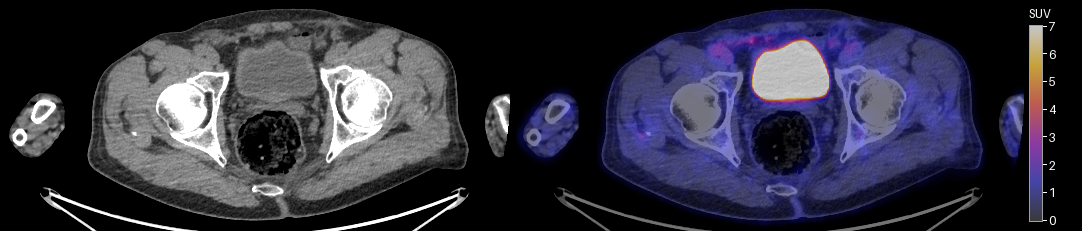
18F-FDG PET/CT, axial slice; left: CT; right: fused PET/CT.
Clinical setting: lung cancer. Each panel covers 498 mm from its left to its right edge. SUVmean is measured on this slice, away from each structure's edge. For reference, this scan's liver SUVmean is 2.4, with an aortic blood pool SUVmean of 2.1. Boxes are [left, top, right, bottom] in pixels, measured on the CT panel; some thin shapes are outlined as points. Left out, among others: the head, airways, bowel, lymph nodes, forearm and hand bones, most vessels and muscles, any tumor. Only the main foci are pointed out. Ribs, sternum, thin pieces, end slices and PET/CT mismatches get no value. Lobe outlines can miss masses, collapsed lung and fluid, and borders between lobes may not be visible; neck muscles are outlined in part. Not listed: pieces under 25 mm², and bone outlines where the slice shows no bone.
Pelvis.
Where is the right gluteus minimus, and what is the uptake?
At [126, 101, 154, 132]; SUVmean about 1.2.
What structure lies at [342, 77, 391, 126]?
Left femur, SUVmean about 0.3.
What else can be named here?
Coccyx or lowest sacrum: [253, 185, 281, 195]
Right femur: [156, 82, 206, 132]; SUVmean about 0.2
Left gluteus minimus: [402, 57, 415, 107]; SUVmean about 0.8
Right iliopsoas: [156, 46, 203, 73]; SUVmean about 0.9
Left external iliac or femoral artery: [336, 42, 347, 52]
Right external iliac or femoral artery: [194, 45, 206, 55]
Urinary bladder: [235, 42, 316, 100]; peak over SUV 7, where the scale ends
Left hip bone around the acetabulum: [321, 66, 381, 162]; SUVmean about 0.9
Left external iliac or femoral vein: [324, 48, 339, 64]
Right hip bone around the acetabulum: [172, 72, 227, 164]; SUVmean about 0.9
Right external iliac or femoral vein: [205, 49, 219, 64]
Right gluteus medius: [103, 77, 134, 140]; SUVmean about 1.0
Right gluteus maximus: [110, 140, 252, 205]; SUVmean about 0.8
Left gluteus medius: [421, 64, 439, 90]
Left iliopsoas: [341, 35, 390, 67]; SUVmean about 0.9
Left gluteus maximus: outline 435,120 443,122 447,135 443,145 434,152 328,196 307,198 301,194 303,184 332,167; SUVmean about 0.8